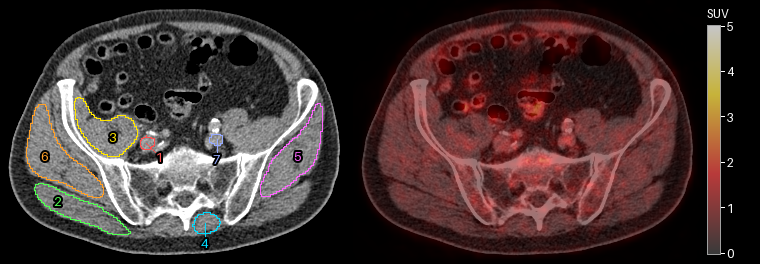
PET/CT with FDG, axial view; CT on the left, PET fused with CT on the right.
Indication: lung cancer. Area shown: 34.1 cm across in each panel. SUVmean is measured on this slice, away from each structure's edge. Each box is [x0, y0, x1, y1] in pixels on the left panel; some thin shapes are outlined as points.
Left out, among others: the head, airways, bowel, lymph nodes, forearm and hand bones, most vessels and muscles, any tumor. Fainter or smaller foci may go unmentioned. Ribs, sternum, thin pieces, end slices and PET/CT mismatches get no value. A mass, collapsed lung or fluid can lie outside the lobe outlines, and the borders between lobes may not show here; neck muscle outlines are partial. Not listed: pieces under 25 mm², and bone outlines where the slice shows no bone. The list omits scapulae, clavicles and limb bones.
The slice passes through the pelvis.
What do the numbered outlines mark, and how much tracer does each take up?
1: right iliac vein
2: right gluteus maximus, mean SUV 0.6
3: right iliopsoas muscle, mean SUV 0.8
4: left paraspinal muscles, mean SUV 0.6
5: left gluteus medius, mean SUV 0.8
6: right gluteus medius, mean SUV 0.7
7: left iliac vein
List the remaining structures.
Left iliac artery: [211, 118, 220, 129]
Right iliac artery: [146, 130, 166, 136]
Right paraspinal muscles: [151, 217, 180, 236]; mean SUV 0.7
Left gluteus maximus: [247, 183, 308, 223]; mean SUV 0.6
Right gluteus minimus: outline 54,95 59,98 63,128 88,158 88,162 75,156 55,134 50,103; mean SUV 0.7
Left iliopsoas muscle: [221, 87, 297, 149]; mean SUV 0.7
Left pelvic bone: outline 300,78 316,84 313,105 268,154 250,208 236,222 226,222 227,197 241,173 240,155 256,154 265,149 291,125 298,111 297,81; mean SUV 0.9
Right pelvic bone: outline 67,78 74,80 74,123 80,134 104,157 120,158 125,163 123,171 128,193 139,211 139,223 131,223 121,216 107,193 100,167 67,133 58,88 58,81; mean SUV 0.9
Sacrum: [124, 147, 240, 228]; mean SUV 0.9